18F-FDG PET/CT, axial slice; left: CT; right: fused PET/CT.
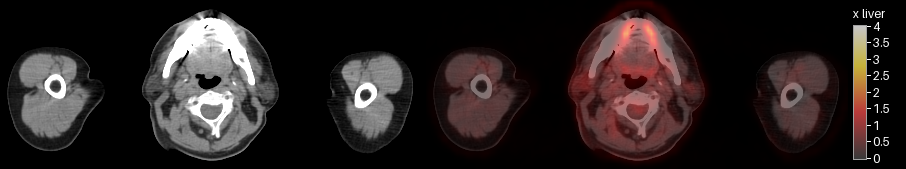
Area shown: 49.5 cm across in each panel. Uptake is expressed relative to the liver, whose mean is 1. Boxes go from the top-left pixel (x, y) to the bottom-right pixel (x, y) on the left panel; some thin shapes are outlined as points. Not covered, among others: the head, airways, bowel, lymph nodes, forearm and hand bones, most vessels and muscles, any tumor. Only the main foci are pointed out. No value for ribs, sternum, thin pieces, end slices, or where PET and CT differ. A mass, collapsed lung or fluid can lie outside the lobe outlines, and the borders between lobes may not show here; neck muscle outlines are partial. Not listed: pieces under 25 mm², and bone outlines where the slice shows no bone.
Level of the upper cervical spine.
Left humerus, (355, 83) to (376, 107), mean uptake 0.2 times the liver's. The right humerus is at (45, 74) to (65, 98), mean uptake 0.1 times the liver's. The cervical vertebra is at (188, 91) to (233, 136), mean uptake 0.7 times the liver's.
Focal uptake at the level of the upper neck, over 4 cm in front of the spine, at (196, 23) to (206, 41): peak uptake 2.1 times the liver's mean. Focal uptake at the level of the upper neck, over 4 cm in front of the spine, at (218, 24) to (229, 45): peak uptake 2.1 times the liver's mean.